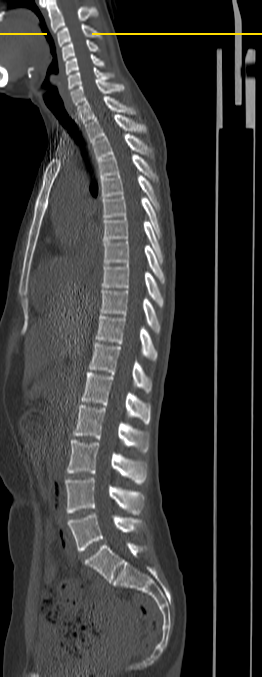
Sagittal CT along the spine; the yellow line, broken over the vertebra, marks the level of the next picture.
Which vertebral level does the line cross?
The slice is at C3.
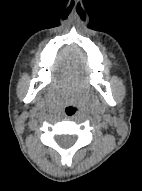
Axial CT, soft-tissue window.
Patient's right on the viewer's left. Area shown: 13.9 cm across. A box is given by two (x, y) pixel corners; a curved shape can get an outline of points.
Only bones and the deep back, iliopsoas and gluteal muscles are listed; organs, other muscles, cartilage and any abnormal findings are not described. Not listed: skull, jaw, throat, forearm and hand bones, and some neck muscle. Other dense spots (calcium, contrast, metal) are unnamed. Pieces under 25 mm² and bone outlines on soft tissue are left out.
| Structure | Location |
|---|---|
| C3 vertebra | (41, 122)-(92, 165) |